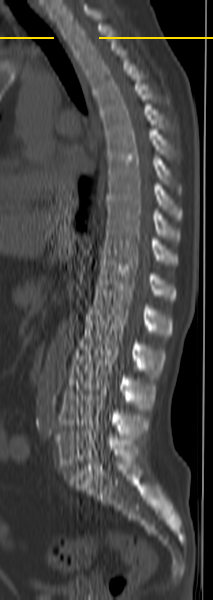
Sagittal CT along the spine; the yellow line, broken over the vertebra, marks the level of the next picture.
The line runs through the body of T2.
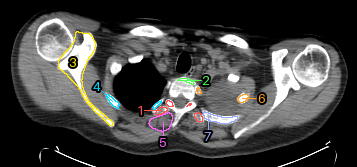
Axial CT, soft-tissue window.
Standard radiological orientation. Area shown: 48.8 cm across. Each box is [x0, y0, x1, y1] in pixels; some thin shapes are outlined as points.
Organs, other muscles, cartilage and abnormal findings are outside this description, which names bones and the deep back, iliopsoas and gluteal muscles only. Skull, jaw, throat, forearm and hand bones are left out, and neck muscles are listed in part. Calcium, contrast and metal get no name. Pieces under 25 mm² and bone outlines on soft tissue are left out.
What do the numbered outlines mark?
1: T3 vertebra
2: T1 vertebra
3: right scapula
4: right 3rd rib
5: right deep back muscles
6: left 2nd rib
7: left 3rd rib
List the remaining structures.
T2 vertebra: [170, 81, 193, 98] and outline 192,104 194,107 185,111 173,125 172,124 175,118 175,112 170,107 180,110
Left 1st rib: [228, 74, 237, 82]
Right 1st rib: [129, 55, 142, 63]
Right 2nd rib: [110, 63, 120, 74]
Left clavicle: [222, 35, 245, 47]
Right clavicle: [133, 26, 161, 36]
Left humerus: [292, 45, 329, 86]
Right humerus: [36, 19, 72, 61]
Left scapula: outline 283,49 289,53 290,62 303,81 301,88 281,101 258,124 236,136 239,131 258,120 272,105 276,88 273,53
Left deep back muscles: [180, 115, 201, 132]